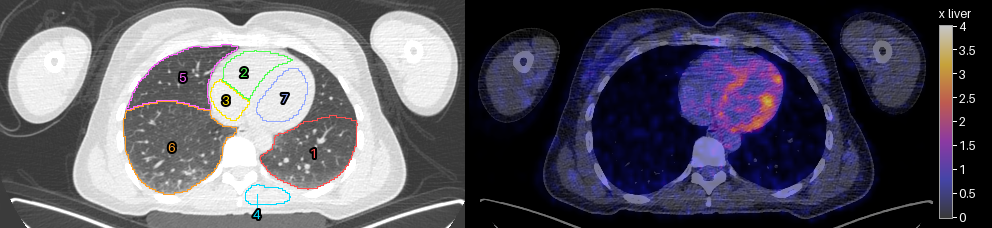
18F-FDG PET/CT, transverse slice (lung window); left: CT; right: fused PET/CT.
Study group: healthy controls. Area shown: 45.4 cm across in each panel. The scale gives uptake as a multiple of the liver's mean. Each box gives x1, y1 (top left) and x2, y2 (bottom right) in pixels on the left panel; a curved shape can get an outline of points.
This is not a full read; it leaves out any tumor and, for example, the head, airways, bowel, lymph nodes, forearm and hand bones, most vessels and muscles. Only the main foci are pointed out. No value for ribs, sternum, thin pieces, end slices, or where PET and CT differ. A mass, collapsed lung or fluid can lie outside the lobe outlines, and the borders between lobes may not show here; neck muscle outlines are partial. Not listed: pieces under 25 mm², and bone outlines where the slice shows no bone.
The slice passes through the chest.
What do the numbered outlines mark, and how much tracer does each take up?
1: lower lobe of the left lung, about 0.3 x liver
2: right ventricle, about 1.0 x liver
3: right atrium, about 0.9 x liver
4: left paraspinal muscles, about 0.2 x liver
5: middle lobe of the right lung, about 0.2 x liver
6: lower lobe of the right lung, about 0.3 x liver
7: left ventricle, about 1.3 x liver
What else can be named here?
Upper lobe of the left lung: outline 286,47 319,61 337,78 356,119 329,114 304,120 314,103 315,78 309,66; about 0.2 x liver
Heart muscle: outline 291,61 304,65 312,75 315,87 312,104 295,126 270,129 260,121 285,122 299,114 308,94 305,75 298,67 283,70 258,99 255,110 251,107 251,96 270,71; up to 3.0 x liver
Left atrium: x1=254 y1=113 x2=261 y2=120
Aorta: x1=255 y1=132 x2=273 y2=151; about 0.9 x liver
IVC: x1=217 y1=113 x2=240 y2=125
Right paraspinal muscles: x1=196 y1=185 x2=235 y2=206; about 0.3 x liver
Left humerus: x1=404 y1=40 x2=422 y2=63; about 0.1 x liver
Right humerus: x1=44 y1=51 x2=64 y2=72; about 0.3 x liver
Sternum: x1=220 y1=33 x2=257 y2=45
Vertebrae (parts of two levels): x1=223 y1=138 x2=256 y2=166 and x1=246 y1=172 x2=256 y2=177 and x1=223 y1=173 x2=232 y2=177 and x1=222 y1=178 x2=256 y2=192
Right ribs: x1=157 y1=47 x2=170 y2=60 and x1=129 y1=76 x2=139 y2=90 and x1=117 y1=104 x2=124 y2=120 and x1=117 y1=133 x2=122 y2=152 and x1=126 y1=164 x2=141 y2=187 and x1=206 y1=165 x2=223 y2=182 and x1=156 y1=195 x2=180 y2=203
Left ribs: x1=302 y1=45 x2=318 y2=60 and x1=339 y1=76 x2=349 y2=92 and x1=354 y1=105 x2=362 y2=120 and x1=357 y1=131 x2=362 y2=149 and x1=342 y1=159 x2=355 y2=180 and x1=260 y1=168 x2=270 y2=180 and x1=303 y1=184 x2=332 y2=197